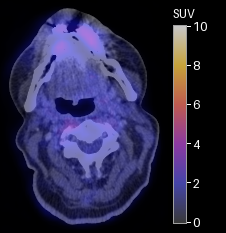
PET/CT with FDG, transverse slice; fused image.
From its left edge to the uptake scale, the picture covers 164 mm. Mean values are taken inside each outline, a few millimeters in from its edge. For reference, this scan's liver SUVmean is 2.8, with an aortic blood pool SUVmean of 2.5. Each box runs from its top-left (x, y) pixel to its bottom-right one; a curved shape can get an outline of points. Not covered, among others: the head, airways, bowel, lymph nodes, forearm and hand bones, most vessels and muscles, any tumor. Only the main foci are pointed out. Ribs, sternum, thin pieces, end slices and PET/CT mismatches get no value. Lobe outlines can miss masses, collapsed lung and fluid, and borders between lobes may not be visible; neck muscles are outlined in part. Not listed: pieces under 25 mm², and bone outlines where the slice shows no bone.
Level of the upper cervical spine.
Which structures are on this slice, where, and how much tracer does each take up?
[{"structure": "cervical vertebrae (parts of two levels)", "location": "(62, 121) to (118, 175) and (63, 144) to (68, 157)", "uptake": "SUVmean about 1.7"}]